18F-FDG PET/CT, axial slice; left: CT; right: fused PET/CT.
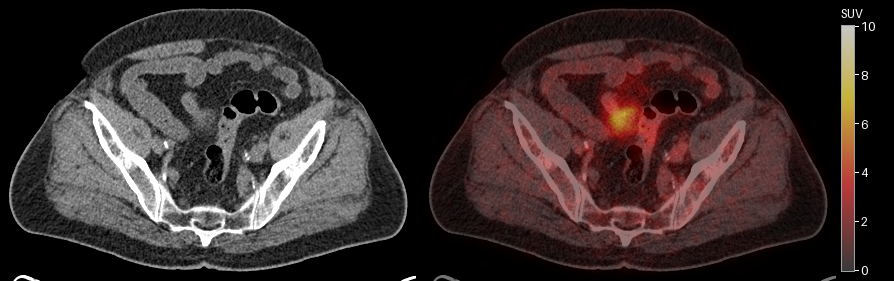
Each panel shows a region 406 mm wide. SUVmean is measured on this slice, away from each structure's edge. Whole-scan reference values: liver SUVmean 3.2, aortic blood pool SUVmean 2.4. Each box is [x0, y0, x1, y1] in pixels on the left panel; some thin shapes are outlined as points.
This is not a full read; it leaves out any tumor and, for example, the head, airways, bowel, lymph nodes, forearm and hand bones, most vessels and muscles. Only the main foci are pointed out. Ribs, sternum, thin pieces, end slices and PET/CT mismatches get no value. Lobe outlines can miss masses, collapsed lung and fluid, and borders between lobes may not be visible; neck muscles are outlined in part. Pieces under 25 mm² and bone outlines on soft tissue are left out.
Pelvic level.
On this slice:
Left iliac artery: [260, 140, 267, 150]
Right iliac artery: [163, 139, 173, 147]
Left external iliac vein: [249, 143, 264, 161]
Right iliac vein: [151, 137, 162, 153]
Left paraspinal muscles: [219, 236, 238, 247]
Right paraspinal muscles: [176, 231, 198, 242]
Left gluteus maximus: [253, 202, 361, 247]; mean SUV 0.7
Right gluteus maximus: [51, 185, 165, 244]; mean SUV 0.8
Left gluteus medius: [293, 128, 365, 202]; mean SUV 1.0
Right gluteus medius: [52, 119, 131, 196]; mean SUV 1.0
Left gluteus minimus: outline 337,122 347,123 352,128 336,143 330,158 312,175 302,178 302,172 322,148 328,128; mean SUV 1.0
Right gluteus minimus: outline 79,111 87,114 95,138 119,169 119,176 112,175 92,158 74,119 74,114; mean SUV 1.1
Left iliopsoas muscle: [268, 100, 330, 158]; mean SUV 0.8
Right iliopsoas muscle: [92, 96, 150, 155]; mean SUV 1.0
Left iliac bone: outline 319,120 324,122 324,135 315,158 299,174 270,219 261,227 254,227 260,188 271,169 300,144; mean SUV 1.6
Right iliac bone: outline 85,102 101,112 119,139 141,157 152,172 159,189 156,216 151,218 146,213 119,166 100,144 92,111; mean SUV 1.5
Sacrum: [159, 185, 258, 245]; mean SUV 1.5
Further areas of uptake in the abdomen or pelvis: [190, 107, 214, 130]; SUV up to 6.7 here.